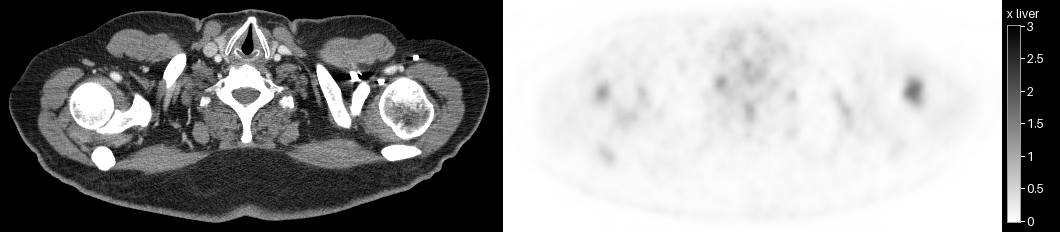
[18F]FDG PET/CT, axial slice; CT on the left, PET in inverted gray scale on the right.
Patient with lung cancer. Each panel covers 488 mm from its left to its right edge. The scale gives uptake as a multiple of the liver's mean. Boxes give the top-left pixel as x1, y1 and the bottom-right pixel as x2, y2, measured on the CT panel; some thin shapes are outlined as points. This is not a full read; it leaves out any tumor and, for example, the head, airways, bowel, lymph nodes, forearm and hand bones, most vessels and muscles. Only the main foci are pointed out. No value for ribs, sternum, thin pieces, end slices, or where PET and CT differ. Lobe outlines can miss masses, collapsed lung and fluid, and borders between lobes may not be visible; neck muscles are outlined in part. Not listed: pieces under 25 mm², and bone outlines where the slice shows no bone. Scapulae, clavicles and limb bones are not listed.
Level of the lower cervical spine.
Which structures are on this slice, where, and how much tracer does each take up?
Left deep back muscles (part) x1=255 y1=108 x2=282 y2=141: mean uptake 0.2 times the liver's. The right deep back muscles (part) are at x1=207 y1=108 x2=237 y2=139, mean uptake 0.3 times the liver's. Vertebrae (parts of two levels) outline 232,68 259,72 273,85 283,88 273,91 271,99 252,114 249,120 251,139 248,141 241,139 244,128 237,111 216,91 206,90 228,77 and x1=201 y1=97 x2=208 y2=105 and x1=280 y1=97 x2=292 y2=107: mean uptake 0.6 times the liver's.
A focus of increased uptake lies in the left arm or shoulder, at x1=405 y1=85 x2=415 y2=97; peak uptake 1.6 times the liver's mean.